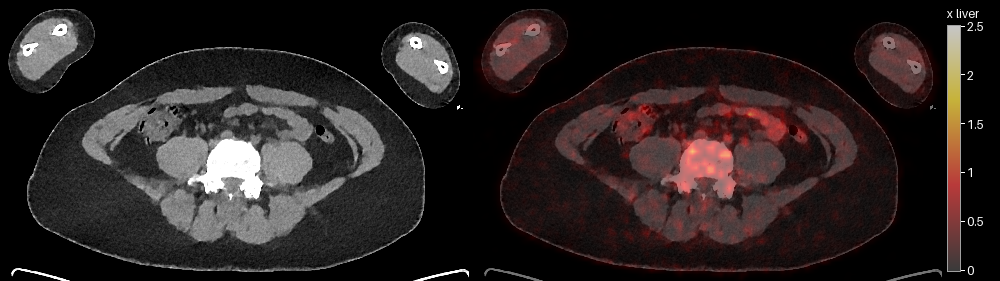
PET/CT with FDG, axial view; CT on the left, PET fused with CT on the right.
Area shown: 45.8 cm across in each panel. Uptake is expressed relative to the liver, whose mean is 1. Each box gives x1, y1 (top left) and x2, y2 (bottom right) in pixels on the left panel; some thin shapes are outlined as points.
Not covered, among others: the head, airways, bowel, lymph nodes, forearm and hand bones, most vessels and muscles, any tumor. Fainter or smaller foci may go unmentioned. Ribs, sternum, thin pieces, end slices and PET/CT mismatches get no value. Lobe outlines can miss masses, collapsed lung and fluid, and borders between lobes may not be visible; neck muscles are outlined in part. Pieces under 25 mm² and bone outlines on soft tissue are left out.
Level of the iliac crests.
| Structure | Location | Uptake |
|---|---|---|
| left common iliac artery | x1=250 y1=135 x2=259 y2=143 | - |
| right common iliac artery | x1=221 y1=129 x2=233 y2=137 | - |
| right common iliac vein | x1=212 y1=138 x2=217 y2=143 | - |
| left deep back muscles | x1=235 y1=197 x2=303 y2=242 | mean uptake 0.2 times the liver's |
| right deep back muscles | x1=161 y1=192 x2=225 y2=239 | mean uptake 0.2 times the liver's |
| left psoas | x1=261 y1=143 x2=308 y2=182 | mean uptake 0.1 times the liver's |
| right psoas | x1=158 y1=138 x2=206 y2=176 | mean uptake 0.2 times the liver's |
| vertebra | x1=187 y1=140 x2=275 y2=202 | mean uptake 0.7 times the liver's |